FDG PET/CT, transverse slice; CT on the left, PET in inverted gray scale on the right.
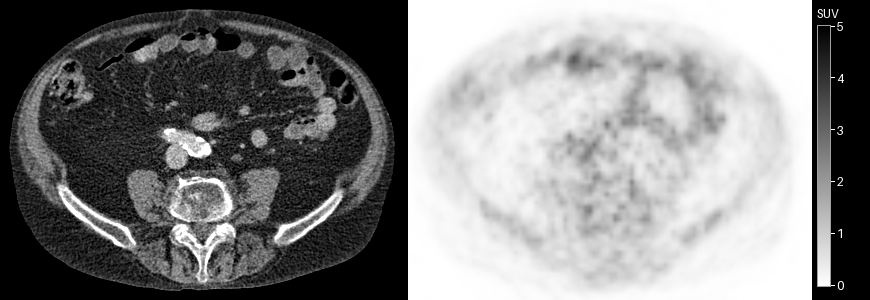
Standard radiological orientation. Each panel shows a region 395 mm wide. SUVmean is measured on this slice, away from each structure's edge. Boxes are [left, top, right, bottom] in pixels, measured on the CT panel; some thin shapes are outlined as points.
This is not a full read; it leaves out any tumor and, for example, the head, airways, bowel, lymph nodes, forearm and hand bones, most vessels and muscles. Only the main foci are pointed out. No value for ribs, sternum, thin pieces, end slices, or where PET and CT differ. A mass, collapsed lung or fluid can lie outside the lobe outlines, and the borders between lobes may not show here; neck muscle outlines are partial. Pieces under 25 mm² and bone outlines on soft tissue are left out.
Lower abdomen, at the iliac crests.
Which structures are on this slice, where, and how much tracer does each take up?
[{"structure": "left common iliac artery", "location": "[197, 145, 208, 154]"}, {"structure": "right common iliac artery", "location": "[161, 128, 200, 153]", "uptake": "SUVmean 1.4"}, {"structure": "inferior vena cava", "location": "[167, 146, 186, 167]"}, {"structure": "left deep back muscles", "location": "[212, 239, 271, 279]", "uptake": "SUVmean 0.8"}, {"structure": "right deep back muscles", "location": "[137, 242, 196, 281]", "uptake": "SUVmean 0.7"}, {"structure": "right gluteus medius", "location": "[80, 225, 93, 234]"}, {"structure": "left psoas", "location": "[243, 168, 276, 216]", "uptake": "SUVmean 0.9"}, {"structure": "right psoas", "location": "[129, 171, 162, 216]", "uptake": "SUVmean 1.0"}, {"structure": "left ilium", "location": "outline 337,188 342,189 342,197 325,219 288,244 274,241 281,225 310,214", "uptake": "SUVmean 1.0"}, {"structure": "right ilium", "location": "outline 57,183 63,183 87,208 130,229 136,243 134,247 115,244 75,216 61,201", "uptake": "SUVmean 1.1"}, {"structure": "vertebrae (parts of two levels)", "location": "[169, 178, 231, 221] and [171, 223, 186, 242] and [217, 223, 234, 239] and outline 217,231 222,231 225,241 218,242 206,260 206,281 198,281 200,263 194,252 177,239 186,232 203,246", "uptake": "SUVmean 1.3"}]